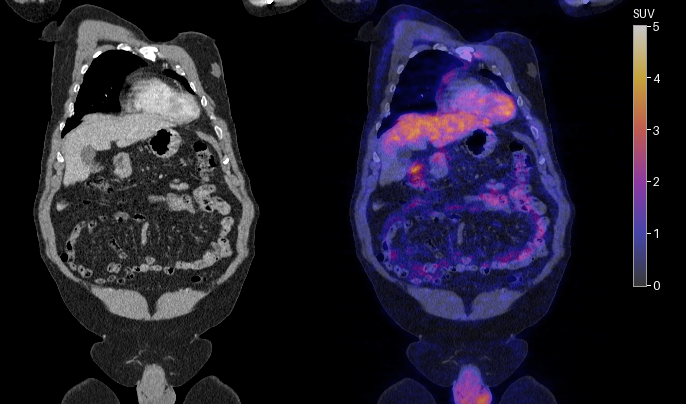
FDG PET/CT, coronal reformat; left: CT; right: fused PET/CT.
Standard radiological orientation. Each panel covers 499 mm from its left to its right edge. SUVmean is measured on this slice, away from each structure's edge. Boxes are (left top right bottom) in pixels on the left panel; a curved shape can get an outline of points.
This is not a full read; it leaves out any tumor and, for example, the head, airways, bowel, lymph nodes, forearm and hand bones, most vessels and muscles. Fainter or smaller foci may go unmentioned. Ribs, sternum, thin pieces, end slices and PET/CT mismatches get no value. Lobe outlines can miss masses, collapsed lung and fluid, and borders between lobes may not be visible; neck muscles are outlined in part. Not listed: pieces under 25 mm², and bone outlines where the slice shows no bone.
The plane lies in the front part of the trunk.
| Structure | Location | Uptake |
|---|---|---|
| gallbladder | (80 145 102 172) | mean SUV 0.9 |
| liver | (63 113 172 185) and (56 204 64 209) | mean SUV 2.2 |
| lower lobe of the right lung | (62 131 67 135) | - |
| middle lobe of the right lung | (63 71 128 130) | mean SUV 0.4 |
| upper lobe of the left lung | outline 165,69 171,70 179,76 182,76 187,81 193,92 186,88 184,82 165,73 | - |
| upper lobe of the right lung | (83 50 145 80) | mean SUV 0.4 |
| stomach with its contents | (147 128 181 157) and (115 152 130 176) | mean SUV 0.8 |
| heart muscle | (169 91 199 121) | - |
| left ventricle | (179 98 194 116) | mean SUV 2.6 |
| right ventricle | (131 76 177 120) | mean SUV 1.4 |
| sternum | (140 46 156 60) | - |
| right ribs | (117 44 119 48) and (93 51 99 56) and (80 65 86 73) and (74 85 79 90) and (69 102 72 110) and (60 122 64 129) and (57 151 62 161) | - |
| left ribs | (190 82 195 90) and (202 96 205 105) and (214 126 221 134) | - |